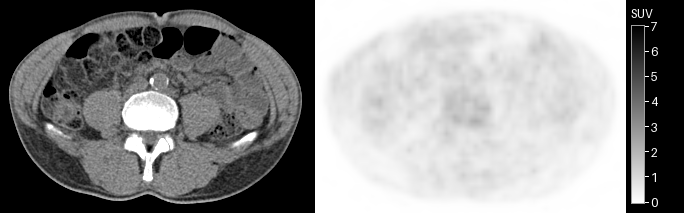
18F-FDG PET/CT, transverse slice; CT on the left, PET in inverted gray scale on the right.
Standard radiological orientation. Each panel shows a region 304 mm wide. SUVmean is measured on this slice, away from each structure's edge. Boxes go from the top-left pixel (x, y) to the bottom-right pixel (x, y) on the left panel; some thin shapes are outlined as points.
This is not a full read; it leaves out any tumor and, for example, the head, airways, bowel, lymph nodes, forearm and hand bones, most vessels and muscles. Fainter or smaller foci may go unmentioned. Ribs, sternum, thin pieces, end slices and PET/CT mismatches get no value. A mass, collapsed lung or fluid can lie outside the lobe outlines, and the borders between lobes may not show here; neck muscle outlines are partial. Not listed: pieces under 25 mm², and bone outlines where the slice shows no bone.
Lower abdomen, at the iliac crests.
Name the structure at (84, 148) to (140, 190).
Right deep back muscles, SUVmean about 0.6.
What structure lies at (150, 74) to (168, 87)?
Aorta.
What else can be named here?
Right ilium: (46, 123) to (69, 138)
Left psoas: (181, 94) to (217, 135); SUVmean about 0.7
Left deep back muscles: (157, 149) to (216, 193); SUVmean about 0.7
Right psoas: (84, 89) to (122, 133); SUVmean about 0.8
Vertebrae (parts of two levels): (123, 91) to (177, 130) and (166, 136) to (174, 148) and outline (135, 137) (140, 140) (147, 154) (155, 150) (161, 139) (168, 145) (168, 150) (158, 153) (152, 160) (151, 179) (143, 178) (146, 160) (139, 153) (129, 150) and (124, 137) to (131, 148); SUVmean about 1.5
Left ilium: (230, 131) to (257, 148)